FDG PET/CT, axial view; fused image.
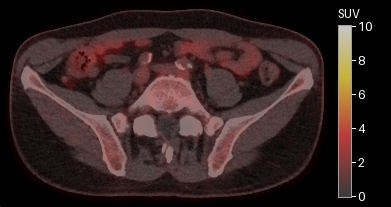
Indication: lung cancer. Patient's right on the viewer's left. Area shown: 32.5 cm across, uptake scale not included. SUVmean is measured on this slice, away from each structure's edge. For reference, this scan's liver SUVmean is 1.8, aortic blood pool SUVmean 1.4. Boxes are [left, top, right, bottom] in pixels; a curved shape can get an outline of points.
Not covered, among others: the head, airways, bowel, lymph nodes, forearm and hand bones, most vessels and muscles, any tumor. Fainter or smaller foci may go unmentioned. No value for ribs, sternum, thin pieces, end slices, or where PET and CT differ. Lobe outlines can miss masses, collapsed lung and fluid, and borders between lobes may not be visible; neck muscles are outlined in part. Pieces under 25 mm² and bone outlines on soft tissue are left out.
The slice passes through the pelvis.
Structures:
Left iliac artery: [175, 58, 194, 70]
Right iliac artery: [138, 53, 151, 66]
Left iliac vein: [153, 63, 186, 76]
Right common iliac vein: [132, 67, 148, 85]
Left deep back muscles: [174, 142, 205, 180]; SUVmean 0.5
Right deep back muscles: [128, 138, 162, 179]; SUVmean 0.4
Left gluteus maximus: [233, 155, 256, 166]
Right gluteus maximus: [72, 153, 100, 168]
Left gluteus medius: outline 298,92 304,95 301,104 271,139 249,151 237,149 237,143 246,131; SUVmean 0.6
Right gluteus medius: outline 29,91 45,97 87,127 98,142 97,151 75,146 56,133 29,100; SUVmean 0.7
Left psoas: [205, 69, 238, 105]; SUVmean 0.5
Left iliacus: outline 280,87 283,87 280,93 263,107 241,115 230,114 232,109; SUVmean 0.4
Right iliopsoas: [49, 70, 131, 112]; SUVmean 0.5
Left ilium: outline 306,68 311,73 311,86 286,97 249,124 234,141 231,157 222,171 216,176 209,175 208,158 225,124 267,108; SUVmean 1.2
Right ilium: outline 25,67 35,72 50,91 76,109 105,117 125,156 123,175 109,170 100,141 87,123 47,95 23,85; SUVmean 1.3
Sacrum: [205, 117, 222, 134] and [112, 114, 127, 131]
Vertebra: [130, 76, 208, 117] and [138, 120, 155, 136] and [180, 120, 196, 134]; SUVmean 1.5